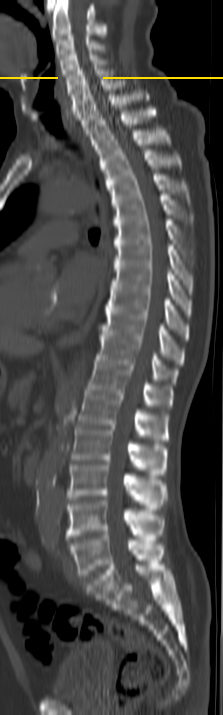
Sagittal CT along the spine; the yellow line, broken over the vertebra, marks the level of the next picture.
The line crosses the C5 vertebral body.
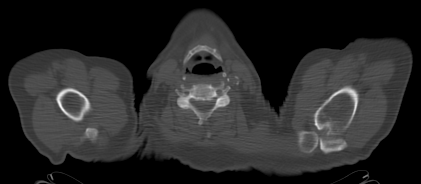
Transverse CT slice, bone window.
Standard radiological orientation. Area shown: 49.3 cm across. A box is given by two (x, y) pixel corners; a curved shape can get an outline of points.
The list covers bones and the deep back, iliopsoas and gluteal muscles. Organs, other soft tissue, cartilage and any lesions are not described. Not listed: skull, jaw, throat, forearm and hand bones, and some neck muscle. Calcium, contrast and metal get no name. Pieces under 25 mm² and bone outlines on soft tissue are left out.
C5 at (175, 83)-(229, 124). Left clavicle: (298, 131)-(317, 151). Left humerus: (313, 86)-(357, 136). Right humerus: (56, 88)-(90, 121). The left scapula is at (317, 133)-(346, 152). The right scapula is at (83, 128)-(97, 140). The left paraspinal muscles (part) are at (213, 116)-(229, 137). The right paraspinal muscles (part) are at (181, 125)-(191, 133).